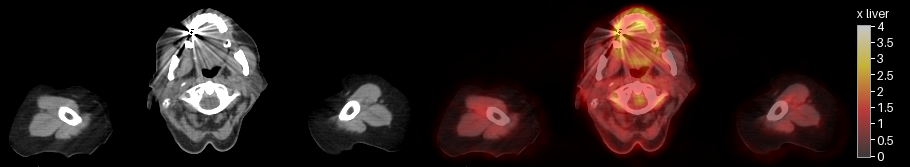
18F-FDG PET/CT, axial slice; left: CT; right: fused PET/CT.
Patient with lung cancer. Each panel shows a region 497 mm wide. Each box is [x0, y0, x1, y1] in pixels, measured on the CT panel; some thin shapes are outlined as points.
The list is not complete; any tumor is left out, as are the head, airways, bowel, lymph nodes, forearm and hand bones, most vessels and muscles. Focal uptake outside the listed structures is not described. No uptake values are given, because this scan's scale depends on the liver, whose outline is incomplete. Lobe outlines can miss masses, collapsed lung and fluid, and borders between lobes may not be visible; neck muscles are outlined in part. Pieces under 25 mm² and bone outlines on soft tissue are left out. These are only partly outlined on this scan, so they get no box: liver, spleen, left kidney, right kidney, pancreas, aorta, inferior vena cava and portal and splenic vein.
Level of the upper cervical spine.
The left humerus is at [339, 101, 359, 119]. The right humerus is at [59, 107, 80, 125]. Cervical vertebrae (parts of two levels): outline 207,82 224,86 228,96 236,92 238,95 214,113 201,112 192,103 182,99 186,90 and [206, 86, 213, 93].